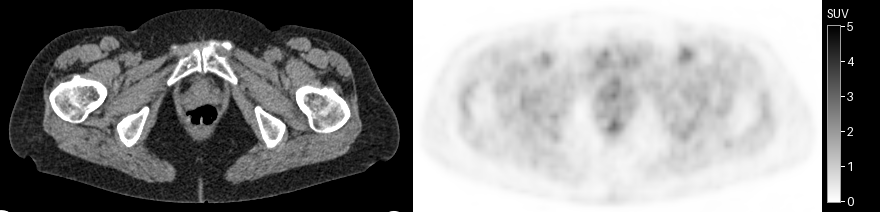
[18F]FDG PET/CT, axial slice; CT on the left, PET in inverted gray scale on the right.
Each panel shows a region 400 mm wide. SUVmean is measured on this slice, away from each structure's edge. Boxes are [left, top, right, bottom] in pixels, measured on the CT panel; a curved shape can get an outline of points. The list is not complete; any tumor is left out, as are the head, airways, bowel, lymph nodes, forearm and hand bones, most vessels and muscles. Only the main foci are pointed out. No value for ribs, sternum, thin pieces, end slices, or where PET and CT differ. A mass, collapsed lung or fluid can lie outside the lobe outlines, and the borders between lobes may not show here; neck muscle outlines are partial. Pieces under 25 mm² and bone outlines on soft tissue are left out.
The slice passes through the pelvis.
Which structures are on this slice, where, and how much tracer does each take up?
Anatomy and uptake:
- Left femoral artery: [273, 49, 279, 57]
- Left gluteus maximus: [229, 132, 352, 182]; mean SUV 0.7
- Right gluteus maximus: [48, 120, 172, 180]; mean SUV 0.7
- Left iliopsoas muscle: [286, 60, 313, 82]; mean SUV 1.1
- Right iliopsoas muscle: [92, 60, 119, 79]; mean SUV 1.2
- Left pubis: [202, 43, 236, 83]; mean SUV 1.5
- Left ischium: [254, 106, 284, 147]; mean SUV 1.4
- Left pubic bone near the pubic tubercle: [222, 43, 230, 50]
- Right ischium: [117, 107, 148, 145]; mean SUV 1.1
- Right pubis: [168, 49, 199, 85]; mean SUV 1.7
- Left femur: [295, 85, 349, 132]; mean SUV 0.7
- Right femur: [50, 76, 107, 122]; mean SUV 0.7